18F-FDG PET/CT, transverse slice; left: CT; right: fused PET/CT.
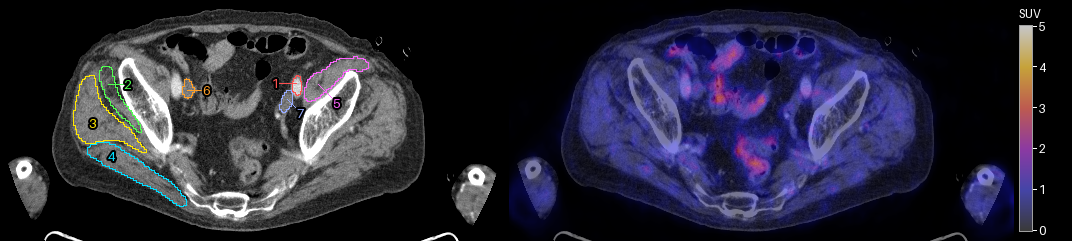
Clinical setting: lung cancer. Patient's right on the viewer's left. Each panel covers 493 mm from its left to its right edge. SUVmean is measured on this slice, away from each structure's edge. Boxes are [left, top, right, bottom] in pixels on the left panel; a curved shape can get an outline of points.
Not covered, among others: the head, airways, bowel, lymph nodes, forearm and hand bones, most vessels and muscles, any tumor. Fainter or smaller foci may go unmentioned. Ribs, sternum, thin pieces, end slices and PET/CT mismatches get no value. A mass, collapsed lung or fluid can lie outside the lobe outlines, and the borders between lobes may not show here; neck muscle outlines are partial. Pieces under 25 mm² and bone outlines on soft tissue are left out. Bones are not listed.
The slice passes through the pelvis.
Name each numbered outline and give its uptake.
1: left iliac artery
2: right gluteus minimus, SUVmean 0.7
3: right gluteus medius, SUVmean 0.8
4: right gluteus maximus, SUVmean 0.7
5: left iliopsoas, SUVmean 0.8
6: right iliac vein
7: left iliac vein
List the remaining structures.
Right iliac artery: [172, 72, 181, 95]
Left gluteus maximus: outline 352,158 369,159 372,166 352,182 321,192 292,208 278,208 282,199; SUVmean 0.7
Left gluteus medius: [321, 93, 402, 165]; SUVmean 0.8
Left gluteus minimus: outline 370,82 377,82 383,89 374,108 357,125 330,141 329,136 356,111; SUVmean 0.8
Right iliopsoas: outline 116,47 128,47 163,67 168,73 168,92 159,95 131,58 118,57 113,52; SUVmean 0.6